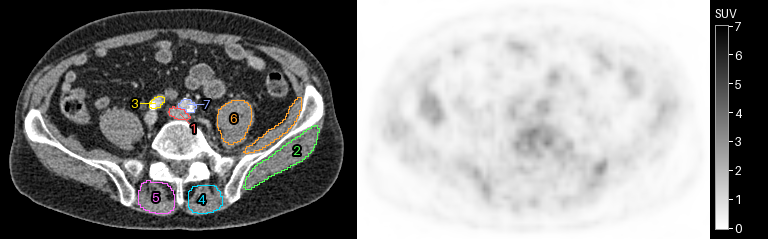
PET/CT with FDG, transverse slice; left: CT; right: PET, darker meaning more uptake.
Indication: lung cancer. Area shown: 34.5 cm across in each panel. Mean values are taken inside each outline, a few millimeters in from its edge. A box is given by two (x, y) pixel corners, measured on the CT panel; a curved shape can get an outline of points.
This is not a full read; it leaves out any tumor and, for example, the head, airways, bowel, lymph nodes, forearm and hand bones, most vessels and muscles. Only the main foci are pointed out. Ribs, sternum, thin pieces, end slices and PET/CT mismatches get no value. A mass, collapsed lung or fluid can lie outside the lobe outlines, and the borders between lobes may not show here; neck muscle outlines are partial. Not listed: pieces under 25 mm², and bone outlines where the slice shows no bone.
The slice passes through the pelvis.
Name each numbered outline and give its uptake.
1: left common iliac vein
2: left gluteus medius, mean SUV 0.7
3: right iliac artery
4: left paraspinal muscles, mean SUV 0.8
5: right paraspinal muscles, mean SUV 0.9
6: left psoas and iliacus, mean SUV 0.7
7: left common iliac artery
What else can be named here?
Right common iliac vein: (143, 111)-(156, 125)
Right gluteus medius: outline (34, 143) (48, 146) (104, 174) (113, 185) (113, 195) (94, 185) (58, 175) (35, 156) (32, 152); mean SUV 0.8
Right psoas muscle: (101, 109)-(140, 144); mean SUV 0.8
Right iliacus muscle: outline (55, 131) (64, 137) (71, 137) (88, 150) (104, 150) (110, 156) (97, 158) (83, 155) (64, 144)
Left iliac bone: outline (308, 83) (321, 96) (321, 118) (254, 162) (240, 183) (239, 198) (229, 202) (225, 188) (235, 166) (249, 154) (268, 150) (291, 130) (302, 110); mean SUV 1.5
Right iliac bone: outline (31, 108) (39, 111) (48, 130) (75, 153) (116, 163) (134, 190) (131, 205) (121, 202) (120, 191) (105, 170) (47, 142) (29, 138) (24, 119); mean SUV 1.4
Sacrum: (214, 157)-(233, 175) and (125, 160)-(144, 176) and (151, 163)-(162, 172) and (198, 163)-(207, 169); mean SUV 1.1
Vertebra: (152, 122)-(219, 158) and (155, 170)-(182, 202) and (186, 170)-(204, 181); mean SUV 2.3